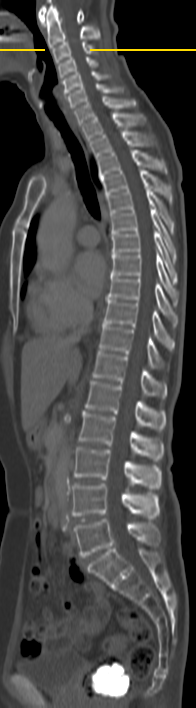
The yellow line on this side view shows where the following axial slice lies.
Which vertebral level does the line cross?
Level: C3.
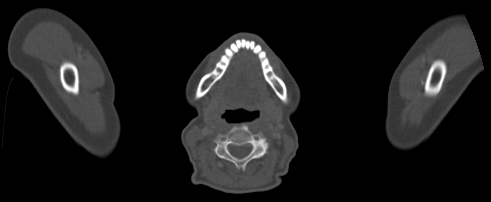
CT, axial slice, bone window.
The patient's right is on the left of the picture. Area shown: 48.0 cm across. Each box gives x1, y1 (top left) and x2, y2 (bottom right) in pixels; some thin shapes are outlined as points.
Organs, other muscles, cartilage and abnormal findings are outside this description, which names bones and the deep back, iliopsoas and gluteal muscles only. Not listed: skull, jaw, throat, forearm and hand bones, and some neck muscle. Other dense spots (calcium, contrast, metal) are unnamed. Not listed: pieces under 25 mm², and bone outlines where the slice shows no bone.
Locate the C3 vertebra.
At x1=214 y1=125 x2=267 y2=169.
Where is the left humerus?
At x1=423 y1=59 x2=446 y2=97.
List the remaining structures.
Right humerus: x1=60 y1=61 x2=79 y2=96